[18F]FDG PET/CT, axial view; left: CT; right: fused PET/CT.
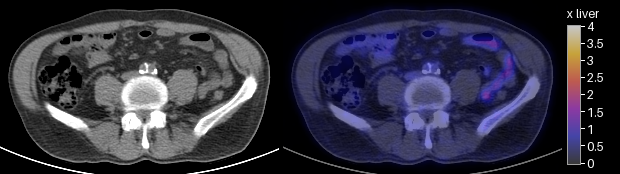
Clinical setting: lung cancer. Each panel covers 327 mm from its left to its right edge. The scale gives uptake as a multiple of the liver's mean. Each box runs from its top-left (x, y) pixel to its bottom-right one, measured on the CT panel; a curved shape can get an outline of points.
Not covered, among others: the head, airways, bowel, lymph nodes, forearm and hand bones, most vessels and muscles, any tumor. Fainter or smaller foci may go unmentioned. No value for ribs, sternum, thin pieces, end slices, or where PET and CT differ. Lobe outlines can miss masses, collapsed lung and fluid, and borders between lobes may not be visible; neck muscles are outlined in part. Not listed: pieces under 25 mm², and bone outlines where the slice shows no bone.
Level of the iliac crests.
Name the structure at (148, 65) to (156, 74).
Left common iliac artery.
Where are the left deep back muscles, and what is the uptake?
At (151, 126) to (193, 156); mean uptake 0.3 times the liver's.
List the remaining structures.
Left psoas: (168, 71) to (195, 103); mean uptake 0.2 times the liver's
Left ilium: outline (250, 77) (256, 84) (251, 96) (224, 114) (203, 134) (197, 134) (194, 130) (199, 121) (231, 101); mean uptake 0.6 times the liver's
Right deep back muscles: (89, 124) to (139, 157); mean uptake 0.3 times the liver's
Vertebrae (parts of two levels): (122, 77) to (166, 98) and (151, 111) to (165, 126) and (122, 113) to (134, 129) and (129, 117) to (139, 128) and (142, 118) to (160, 147)
Right psoas: (95, 76) to (120, 107); mean uptake 0.3 times the liver's
Right ilium: (49, 106) to (83, 128)
Right common iliac artery: (140, 64) to (147, 73)